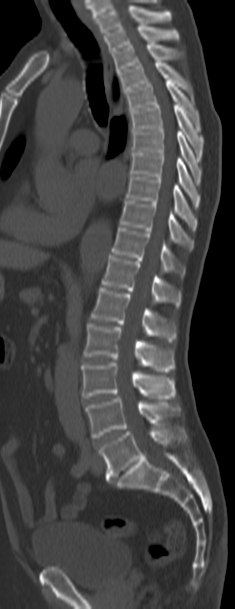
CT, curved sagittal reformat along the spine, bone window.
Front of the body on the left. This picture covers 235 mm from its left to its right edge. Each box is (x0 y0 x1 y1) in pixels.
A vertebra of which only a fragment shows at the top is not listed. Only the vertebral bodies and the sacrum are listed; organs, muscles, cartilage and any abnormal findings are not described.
Vertebral levels from the top down:
C7: (86 0 109 13) (cut by the top edge)
T1: (98 13 118 31)
T2: (106 31 127 49)
T3: (113 50 136 68)
T4: (121 67 145 89)
T5: (127 86 155 107)
T6: (133 108 162 128)
T7: (133 132 163 152)
T8: (133 154 163 176)
T9: (128 177 160 200)
T10: (123 202 155 229)
T11: (113 229 148 257)
T12: (104 258 137 288)
L1: (93 291 129 320)
L2: (85 326 119 356)
L3: (83 363 116 395)
L4: (88 399 126 435)
L5: (102 433 137 476)
Sacrum and coccyx: (116 453 211 587)